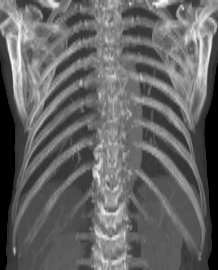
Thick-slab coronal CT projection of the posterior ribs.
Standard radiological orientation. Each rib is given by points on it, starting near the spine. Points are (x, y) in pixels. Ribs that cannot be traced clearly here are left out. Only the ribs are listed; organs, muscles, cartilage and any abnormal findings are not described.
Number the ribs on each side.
Right 2nd rib: (56, 7)
Left 2nd rib: (158, 2)
Right 3rd rib: (78, 8) (59, 20)
Left 3rd rib: (136, 3)
Right 4th rib: (80, 26)
Left 4th rib: (138, 20)
Right 5th rib: (80, 43) (60, 62)
Left 5th rib: (138, 41)
Right 6th rib: (80, 64) (60, 78)
Left 6th rib: (138, 58) (159, 65)
Right 7th rib: (82, 82) (62, 96) (42, 118)
Left 7th rib: (139, 77) (161, 86)
Right 8th rib: (83, 102) (63, 114) (42, 135)
Left 8th rib: (142, 99) (163, 109) (184, 130)
Right 9th rib: (84, 121) (63, 137) (41, 157)
Left 9th rib: (142, 121) (163, 134) (183, 151)
Right 10th rib: (83, 142) (62, 158) (40, 182)
Left 10th rib: (142, 144) (162, 158) (182, 181)
Right 11th rib: (82, 169) (61, 189) (39, 222)
Left 11th rib: (140, 173) (161, 198) (181, 227)
Right 12th rib: (81, 201) (60, 227)
Left 12th rib: (140, 207) (160, 230)